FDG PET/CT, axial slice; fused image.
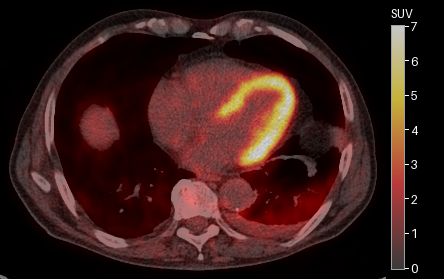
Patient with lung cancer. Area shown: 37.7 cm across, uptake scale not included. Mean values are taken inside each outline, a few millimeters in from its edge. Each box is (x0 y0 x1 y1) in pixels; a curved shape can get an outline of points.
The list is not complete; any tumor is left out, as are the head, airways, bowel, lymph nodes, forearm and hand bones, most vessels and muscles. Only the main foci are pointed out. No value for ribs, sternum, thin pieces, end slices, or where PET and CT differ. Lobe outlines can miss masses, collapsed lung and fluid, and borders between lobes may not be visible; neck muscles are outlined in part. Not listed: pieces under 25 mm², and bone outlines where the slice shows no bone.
The slice passes through the chest.
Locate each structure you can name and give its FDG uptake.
Structures:
- Left lower lobe: (241 149 339 219) and (274 137 300 155) and (300 194 313 197); SUVmean 0.6
- Right lower lobe: (54 104 193 237); SUVmean 0.7
- Right middle lobe: (57 33 207 116); SUVmean 0.3
- Left upper lobe: outline 255,37 279,38 304,50 324,67 339,92 344,125 337,126 327,119 315,117 314,103 296,77 256,60 234,56 224,49 231,41 240,44; SUVmean 0.2
- Myocardium: outline 261,70 279,70 287,75 296,89 297,103 285,133 270,153 254,162 243,162 241,155 248,154 267,140 285,114 289,102 285,84 276,77 266,77 258,80 230,111 211,113 211,110 238,84; SUVmean 5.2
- Left atrium: (183 134 240 169); SUVmean 1.2
- Right atrium: (148 80 193 148); SUVmean 1.2
- Left ventricle: (208 78 288 154); SUVmean 2.6
- Right ventricle: (186 60 259 111); SUVmean 1.3
- Aorta: (220 178 253 210); SUVmean 1.3
- Left deep back muscles: (206 238 253 259); SUVmean 0.8
- Right deep back muscles: (146 241 193 259); SUVmean 0.8
- Right scapula: (33 174 48 190)
- Sternum: (194 33 211 38)
- Vertebrae (parts of two levels): (172 180 217 219) and (208 224 216 230) and outline 217,229 216,234 203,241 199,250 196,245 177,234 178,231 184,234 187,232 197,237; SUVmean 1.4
- Right ribs: (46 95 54 154) and outline 57,175 63,177 70,189 74,200 74,213 77,217 63,199 55,177 and (171 217 176 228) and (97 231 127 246)
- Left ribs: (295 40 307 49) and (340 83 353 120) and (340 144 351 180) and outline 328,203 330,205 324,216 305,236 291,245 282,245 293,240 321,207 and (216 215 243 239)